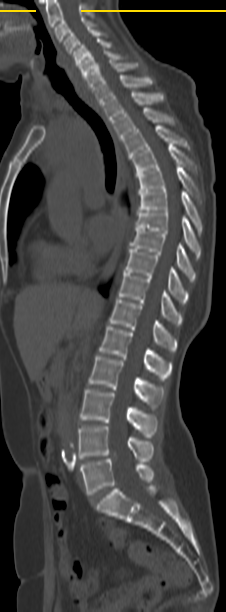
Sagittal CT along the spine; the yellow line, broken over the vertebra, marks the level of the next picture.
Level: C2.
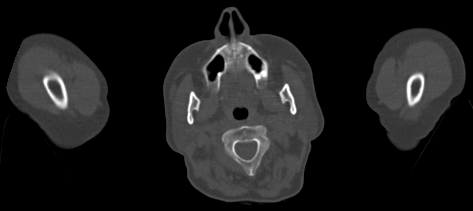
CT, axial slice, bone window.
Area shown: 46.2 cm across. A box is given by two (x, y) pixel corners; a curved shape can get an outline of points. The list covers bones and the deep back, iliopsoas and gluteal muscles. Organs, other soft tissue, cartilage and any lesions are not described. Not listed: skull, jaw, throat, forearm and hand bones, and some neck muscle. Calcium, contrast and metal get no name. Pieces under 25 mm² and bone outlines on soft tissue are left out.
Structures:
- C2 vertebra: (222, 125)-(269, 175)
- Left humerus: (406, 70)-(424, 106)
- Right humerus: (42, 69)-(67, 109)